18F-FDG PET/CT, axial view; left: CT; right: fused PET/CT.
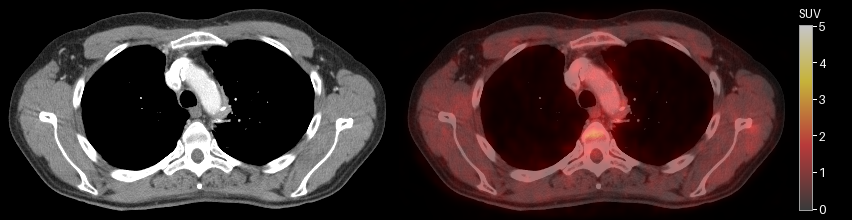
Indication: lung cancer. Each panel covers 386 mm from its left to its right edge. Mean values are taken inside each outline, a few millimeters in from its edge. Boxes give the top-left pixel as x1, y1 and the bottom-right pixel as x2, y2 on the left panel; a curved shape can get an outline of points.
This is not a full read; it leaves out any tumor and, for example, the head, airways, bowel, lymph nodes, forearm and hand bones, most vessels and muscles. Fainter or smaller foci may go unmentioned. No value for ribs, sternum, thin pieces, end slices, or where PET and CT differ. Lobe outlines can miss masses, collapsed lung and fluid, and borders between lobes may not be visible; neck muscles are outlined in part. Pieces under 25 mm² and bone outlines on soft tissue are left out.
Chest.
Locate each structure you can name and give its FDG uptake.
Left lower lobe x1=217 y1=136 x2=299 y2=164: SUVmean about 0.4. The right lower lobe is at x1=83 y1=104 x2=159 y2=169, SUVmean about 0.4. The left upper lobe is at x1=206 y1=40 x2=313 y2=143, SUVmean about 0.3. Right upper lobe x1=81 y1=47 x2=188 y2=158: SUVmean about 0.4. Aorta x1=192 y1=71 x2=219 y2=112: SUVmean about 1.5. Left deep back muscles x1=203 y1=170 x2=237 y2=189: SUVmean about 0.6. Right deep back muscles x1=158 y1=170 x2=194 y2=190: SUVmean about 0.8. The left scapula is at outline 339,118 350,118 351,126 338,133 329,155 309,176 306,191 303,194 292,195 305,176 332,147 336,121. The right scapula is at outline 43,111 56,117 56,135 61,147 85,175 96,190 95,193 79,187 80,176 61,151 55,138 54,127 39,117. Sternum: x1=171 y1=32 x2=223 y2=48. The vertebrae (parts of two levels) are at x1=183 y1=122 x2=208 y2=139 and outline 207,137 210,137 208,152 225,160 231,167 228,172 214,166 207,167 199,175 188,167 164,172 186,153 186,144 203,142, SUVmean about 1.0. The right ribs are at x1=104 y1=44 x2=126 y2=61 and x1=74 y1=80 x2=83 y2=107 and x1=78 y1=136 x2=96 y2=159 and outline 179,141 182,145 181,154 163,168 131,181 112,175 118,170 140,171 152,167 170,154. The left ribs are at x1=263 y1=37 x2=290 y2=55 and x1=311 y1=73 x2=320 y2=93 and x1=308 y1=114 x2=319 y2=138 and x1=211 y1=140 x2=240 y2=165 and x1=264 y1=154 x2=293 y2=172.